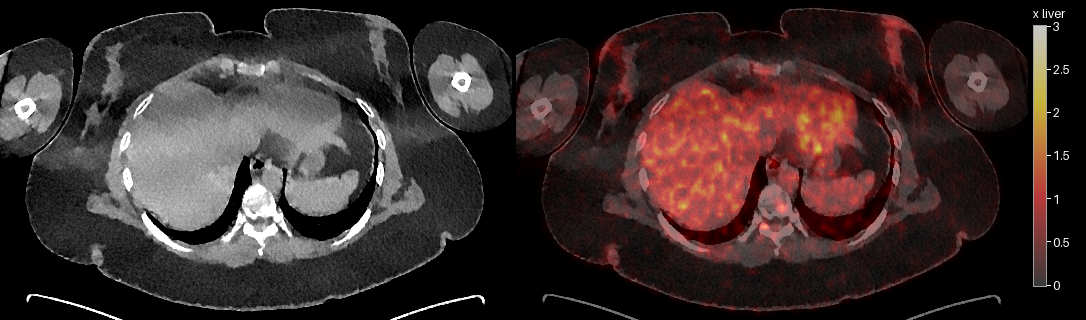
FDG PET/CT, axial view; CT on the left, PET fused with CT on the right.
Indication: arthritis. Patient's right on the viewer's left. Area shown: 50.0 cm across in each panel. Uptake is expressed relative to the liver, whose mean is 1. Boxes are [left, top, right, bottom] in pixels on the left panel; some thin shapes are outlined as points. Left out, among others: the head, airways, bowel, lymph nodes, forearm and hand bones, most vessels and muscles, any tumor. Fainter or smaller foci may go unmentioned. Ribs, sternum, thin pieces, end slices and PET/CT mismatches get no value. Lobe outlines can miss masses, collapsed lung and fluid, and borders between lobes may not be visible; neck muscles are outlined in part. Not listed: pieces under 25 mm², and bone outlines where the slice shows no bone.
Level of the lung bases and upper abdomen.
On this slice:
Liver: [129, 81, 306, 231]; mean uptake on this slice 1.0 times the whole liver's mean
Left lower lobe: outline 375,175 375,188 366,211 357,223 334,237 315,238 301,234 287,220 279,204 281,196 298,215 310,219 331,218 354,207; mean uptake 0.4 times the liver's
Right lower lobe: outline 244,159 248,159 249,183 225,231 214,240 203,243 187,243 163,231 165,228 170,232 194,233 214,225 232,200 236,176
Left upper lobe: [361, 109, 367, 120]
Spleen: [284, 169, 360, 215]; mean uptake 0.7 times the liver's
Stomach: [296, 147, 327, 178]
Myocardium: [314, 102, 337, 135]
Right ventricle: [251, 87, 319, 124]; mean uptake 1.0 times the liver's
Aorta: [261, 169, 281, 189]; mean uptake 0.8 times the liver's
Inferior vena cava: [236, 136, 257, 155]; mean uptake 0.8 times the liver's
Left deep back muscles: [266, 236, 308, 258]; mean uptake 0.2 times the liver's
Right deep back muscles: [217, 236, 256, 259]; mean uptake 0.2 times the liver's
Left humerus: [453, 70, 472, 91]; mean uptake 0.2 times the liver's
Right humerus: [14, 96, 34, 118]; mean uptake 0.3 times the liver's
Sternum: [238, 63, 265, 74]
Vertebrae (parts of two levels): [242, 185, 272, 231] and [267, 224, 275, 229] and [245, 228, 277, 244]
Right ribs: [134, 94, 151, 116] and [121, 133, 130, 150] and [123, 168, 131, 190] and [220, 213, 243, 242] and outline 143,214 174,244 190,250 175,249 164,243 146,226
Left ribs: [357, 99, 373, 116] and [377, 130, 384, 149] and [377, 163, 382, 184] and [332, 210, 370, 244] and [276, 212, 292, 235]